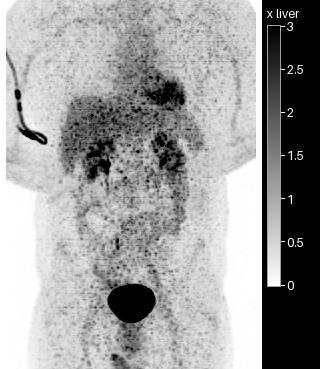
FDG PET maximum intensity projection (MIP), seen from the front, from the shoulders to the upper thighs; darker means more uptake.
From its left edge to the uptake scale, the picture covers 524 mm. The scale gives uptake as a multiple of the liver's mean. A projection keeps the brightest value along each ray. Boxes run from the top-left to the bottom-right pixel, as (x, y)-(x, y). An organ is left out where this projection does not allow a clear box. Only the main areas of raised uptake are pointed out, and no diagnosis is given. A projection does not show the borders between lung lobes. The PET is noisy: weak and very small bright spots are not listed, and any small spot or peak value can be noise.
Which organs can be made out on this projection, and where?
Organs that stand out:
Heart: (108, 60)-(187, 124); peak above 3 times the liver's mean, the top of the scale
Liver: (58, 96)-(191, 189); projected value about 1.8 x the liver's mean
Spleen: (153, 109)-(205, 158); projected value about 1.4 x the liver's mean
Left kidney: (147, 126)-(187, 187); peak above 3 times the liver's mean, the top of the scale
Right kidney: (79, 131)-(118, 191); peak above 3 times the liver's mean, the top of the scale
Urinary bladder: (106, 285)-(155, 328); peak above 3 times the liver's mean, the top of the scale
An area of increased uptake lies in or beside the right arm, covering (16, 101)-(47, 144); peak above 3 times the liver's mean, the top of the scale. Focal uptake in or beside the right arm, at (13, 87)-(21, 101): peak above 3 times the liver's mean, the top of the scale. Tracer in an arm vein, in the injection line or on the skin can give uptake in or beside an arm.
There is also increased uptake at (111, 280)-(148, 300) on this projection (peak above 3 times the liver's mean, the top of the scale).